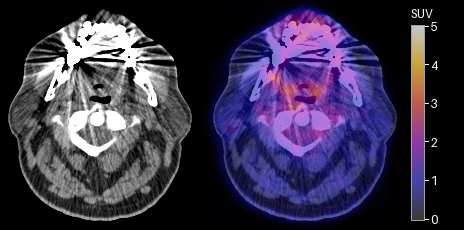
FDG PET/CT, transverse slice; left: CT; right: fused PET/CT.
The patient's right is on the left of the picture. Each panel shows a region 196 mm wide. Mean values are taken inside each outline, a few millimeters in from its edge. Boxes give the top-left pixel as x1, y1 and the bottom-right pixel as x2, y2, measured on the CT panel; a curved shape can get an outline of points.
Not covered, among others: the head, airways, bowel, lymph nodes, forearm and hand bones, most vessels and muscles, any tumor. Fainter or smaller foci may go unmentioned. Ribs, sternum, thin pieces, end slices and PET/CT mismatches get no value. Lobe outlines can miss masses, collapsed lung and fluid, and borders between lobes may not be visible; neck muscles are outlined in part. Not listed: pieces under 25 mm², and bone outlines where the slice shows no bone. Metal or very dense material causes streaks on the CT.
Level of the upper cervical spine.
Anatomy and uptake:
- Cervical vertebrae (parts of two levels): x1=69 y1=111 x2=89 y2=130 and outline 107,111 114,111 125,120 125,127 121,128 125,132 97,155 90,155 72,141 72,133 96,148 105,145 121,131 110,127 and x1=90 y1=113 x2=103 y2=124 and x1=53 y1=116 x2=61 y2=124 and x1=132 y1=116 x2=140 y2=124; mean SUV 1.7